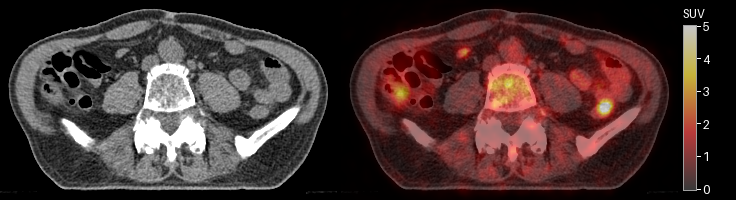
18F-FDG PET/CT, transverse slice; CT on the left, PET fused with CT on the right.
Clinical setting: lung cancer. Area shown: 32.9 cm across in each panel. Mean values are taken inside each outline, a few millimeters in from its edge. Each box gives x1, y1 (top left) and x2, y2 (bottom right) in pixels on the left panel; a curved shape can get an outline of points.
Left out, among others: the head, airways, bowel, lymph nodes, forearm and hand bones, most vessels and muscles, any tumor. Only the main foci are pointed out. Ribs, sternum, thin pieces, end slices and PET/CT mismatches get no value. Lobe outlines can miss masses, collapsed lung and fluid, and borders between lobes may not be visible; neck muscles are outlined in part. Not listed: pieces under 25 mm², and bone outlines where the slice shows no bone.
Level of the iliac crests.
Aorta, x1=158 y1=39 x2=183 y2=62, SUVmean about 1.5. The inferior vena cava is at x1=142 y1=56 x2=157 y2=67. Left deep back muscles, x1=181 y1=139 x2=233 y2=179, SUVmean about 1.0. Right deep back muscles x1=104 y1=136 x2=164 y2=179: SUVmean about 0.9. Left psoas x1=199 y1=73 x2=238 y2=110: SUVmean about 0.8. The right psoas is at x1=104 y1=73 x2=140 y2=113, SUVmean about 0.7. Left ilium outline 293,106 298,106 294,118 268,136 255,152 242,158 236,147 236,137 247,139: SUVmean about 1.2. The right ilium is at x1=62 y1=119 x2=93 y2=147. The vertebrae (parts of two levels) are at x1=144 y1=65 x2=193 y2=112 and x1=141 y1=119 x2=197 y2=159 and x1=136 y1=123 x2=146 y2=150 and x1=191 y1=123 x2=204 y2=153, SUVmean about 2.2.
There is increased uptake outside the named organs at x1=258 y1=102 x2=269 y2=112 (peak over SUV 5, where the scale ends).